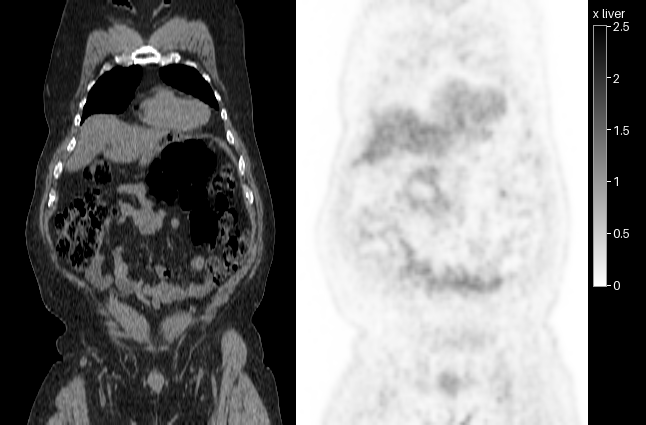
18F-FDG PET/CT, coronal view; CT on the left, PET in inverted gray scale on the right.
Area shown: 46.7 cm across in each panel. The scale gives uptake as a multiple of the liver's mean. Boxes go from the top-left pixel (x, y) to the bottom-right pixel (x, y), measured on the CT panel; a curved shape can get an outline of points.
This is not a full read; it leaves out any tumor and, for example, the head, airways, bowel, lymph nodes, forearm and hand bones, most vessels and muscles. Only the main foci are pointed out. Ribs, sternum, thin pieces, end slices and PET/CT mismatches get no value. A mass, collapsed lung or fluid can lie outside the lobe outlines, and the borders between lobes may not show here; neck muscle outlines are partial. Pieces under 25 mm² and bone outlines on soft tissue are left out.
The plane lies in the front part of the trunk.
On this slice:
Liver: (66, 116) to (166, 171); here 0.8 times the whole liver's mean
Middle lobe of the right lung: (83, 87) to (133, 118); about 0.2 x liver
Upper lobe of the left lung: (160, 66) to (218, 108); about 0.2 x liver
Upper lobe of the right lung: (95, 66) to (141, 90); about 0.2 x liver
Stomach with its contents: outline (167, 131) (187, 134) (190, 140) (169, 143) (168, 146) (163, 147) (159, 155) (155, 155) (148, 162) (148, 165) (140, 165) (142, 156); about 0.5 x liver
Heart muscle: (178, 100) to (210, 127)
Left ventricle: (188, 106) to (205, 121); about 0.7 x liver
Right ventricle: (141, 87) to (191, 130); about 0.7 x liver
Sternum: (132, 47) to (159, 65)
Right ribs: (88, 81) to (94, 90) and (80, 100) to (85, 108) and (75, 116) to (79, 124) and (67, 137) to (75, 149) and (58, 162) to (61, 165)
Left ribs: (186, 62) to (196, 68) and (203, 75) to (209, 80) and (215, 91) to (220, 99) and (222, 109) to (226, 118) and (227, 131) to (233, 143)